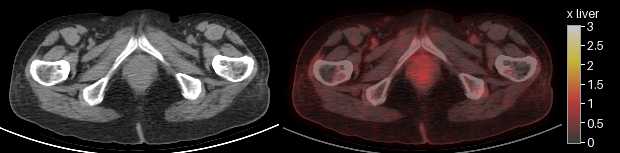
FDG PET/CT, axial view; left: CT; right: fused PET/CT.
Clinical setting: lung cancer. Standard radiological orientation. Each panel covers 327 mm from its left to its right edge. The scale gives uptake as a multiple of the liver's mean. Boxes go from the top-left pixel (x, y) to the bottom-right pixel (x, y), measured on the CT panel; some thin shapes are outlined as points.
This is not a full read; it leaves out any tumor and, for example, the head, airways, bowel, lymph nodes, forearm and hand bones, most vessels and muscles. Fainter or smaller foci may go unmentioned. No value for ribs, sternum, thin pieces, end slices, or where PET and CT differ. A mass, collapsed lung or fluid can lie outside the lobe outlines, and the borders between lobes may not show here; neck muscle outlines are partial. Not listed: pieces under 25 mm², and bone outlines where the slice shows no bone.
Pelvis.
[{"structure": "left gluteus maximus", "location": "(166, 84) to (242, 122)", "uptake": "mean uptake 0.3 times the liver's"}, {"structure": "right gluteus maximus", "location": "(34, 86) to (117, 121)", "uptake": "mean uptake 0.2 times the liver's"}, {"structure": "left iliopsoas", "location": "(203, 45) to (217, 57)"}, {"structure": "right iliopsoas", "location": "(66, 53) to (76, 63)"}, {"structure": "left ischium", "location": "(177, 73) to (200, 99)", "uptake": "mean uptake 0.3 times the liver's"}, {"structure": "left pubic bone", "location": "outline (142, 36) (144, 36) (161, 55) (163, 61) (139, 46) (139, 38)"}, {"structure": "right ischium and pubic bone", "location": "outline (132, 38) (136, 41) (135, 48) (109, 74) (101, 100) (90, 105) (83, 96) (83, 90) (108, 74)", "uptake": "mean uptake 0.3 times the liver's"}, {"structure": "left femur", "location": "(212, 55) to (254, 81)", "uptake": "mean uptake 0.2 times the liver's"}, {"structure": "right femur", "location": "(29, 59) to (69, 85)", "uptake": "mean uptake 0.2 times the liver's"}]